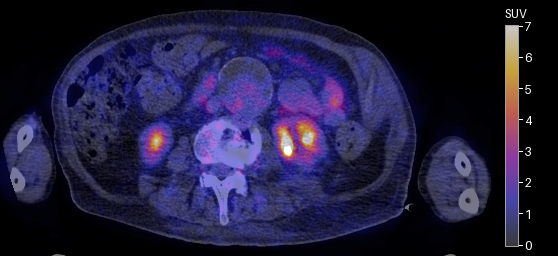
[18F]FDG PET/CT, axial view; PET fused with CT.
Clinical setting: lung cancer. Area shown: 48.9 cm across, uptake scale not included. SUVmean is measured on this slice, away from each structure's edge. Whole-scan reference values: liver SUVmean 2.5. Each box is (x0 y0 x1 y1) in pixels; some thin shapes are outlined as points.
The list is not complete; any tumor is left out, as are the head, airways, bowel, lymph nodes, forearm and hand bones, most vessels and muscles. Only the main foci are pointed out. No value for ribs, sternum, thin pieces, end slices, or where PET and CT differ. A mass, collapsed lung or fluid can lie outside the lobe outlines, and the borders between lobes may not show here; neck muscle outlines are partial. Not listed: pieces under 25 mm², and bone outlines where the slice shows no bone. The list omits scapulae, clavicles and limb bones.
Abdomen.
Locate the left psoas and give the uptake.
At (261 135 279 169); SUVmean about 0.9.
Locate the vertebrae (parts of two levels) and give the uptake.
At (194 120 247 166) and (246 127 260 163) and (237 172 247 196) and outline 206,175 220,181 236,176 239,183 239,192 237,188 228,190 228,222 223,225 217,195 211,186 204,185; SUVmean about 1.6.
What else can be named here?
Inferior vena cava: (206 96 220 112)
Right psoas: (166 138 190 169); SUVmean about 0.9
Left deep back muscles: (232 186 291 225); SUVmean about 0.9
Right kidney: (138 123 173 163); SUVmean about 3.3, above the liver
Aorta: (220 58 271 115); SUVmean about 1.4, below the liver
Left kidney: (272 116 327 165); SUVmean about 4.3, above the liver
Right deep back muscles: (152 184 216 225); SUVmean about 0.8
Increased uptake in or close to the left kidney lies at (278 127 294 157) and (297 122 315 148); brightest of these: peak over SUV 7, where the scale ends. Increased uptake in or close to the right kidney lies at (150 133 162 150); peak SUV 6.9 in this picture.